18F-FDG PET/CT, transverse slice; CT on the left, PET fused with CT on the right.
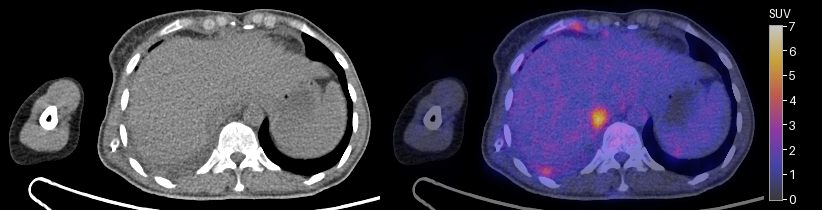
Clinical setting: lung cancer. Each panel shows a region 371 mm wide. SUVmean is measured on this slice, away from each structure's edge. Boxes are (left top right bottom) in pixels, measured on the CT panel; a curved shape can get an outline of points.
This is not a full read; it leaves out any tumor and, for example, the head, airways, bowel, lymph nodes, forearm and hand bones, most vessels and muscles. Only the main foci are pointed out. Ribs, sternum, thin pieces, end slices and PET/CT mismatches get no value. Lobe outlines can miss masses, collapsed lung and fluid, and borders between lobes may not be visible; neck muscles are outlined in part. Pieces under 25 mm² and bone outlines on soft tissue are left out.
Lower chest and upper abdomen.
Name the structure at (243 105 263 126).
Aorta, SUVmean 1.7, similar to the liver.
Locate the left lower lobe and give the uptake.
Outline 332,56 342,68 351,100 351,133 347,146 333,166 311,175 281,169 261,147 258,133 264,119 273,146 294,159 325,156 338,146 346,132 348,100 337,73 320,61; SUVmean 0.6, well below the liver.
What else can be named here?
Left deep back muscles: (243 171 293 190); SUVmean 0.5
Vertebrae (parts of two levels): (213 122 263 172) and (236 182 243 189); SUVmean 1.9
Spleen: (275 87 345 155); SUVmean 1.6, similar to the liver
Left ribs: (303 25 314 36) and (335 54 347 67) and (349 85 356 101) and (352 114 357 132) and (338 147 350 167) and (256 148 279 169) and (304 174 322 184)
Right humerus: (40 106 57 129); SUVmean 0.3
Right deep back muscles: (191 171 234 189); SUVmean 0.8
Left upper lobe: (303 34 333 59)
Right ribs: (161 22 179 33) and (127 54 139 73) and (121 90 128 110) and (120 127 126 146) and (197 150 218 173) and (130 159 145 175) and (157 177 174 187)
Liver: (129 36 314 159); SUVmean 1.7
Stomach: (264 79 319 133); SUVmean 0.9, below the liver
There is also increased uptake at (208 110 221 127) (peak SUV 6.4 in this picture).